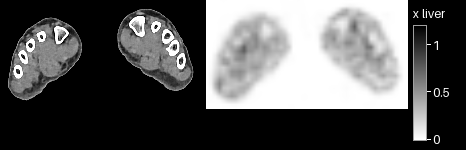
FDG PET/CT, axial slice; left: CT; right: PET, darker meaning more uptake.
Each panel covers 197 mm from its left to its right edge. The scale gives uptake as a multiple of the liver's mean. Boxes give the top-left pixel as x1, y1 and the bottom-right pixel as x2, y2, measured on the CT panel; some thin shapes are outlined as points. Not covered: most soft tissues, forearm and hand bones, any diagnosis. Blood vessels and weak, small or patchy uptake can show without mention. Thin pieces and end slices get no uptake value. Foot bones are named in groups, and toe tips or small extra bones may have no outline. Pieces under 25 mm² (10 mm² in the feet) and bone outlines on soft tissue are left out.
The slice passes through the ankles or feet.
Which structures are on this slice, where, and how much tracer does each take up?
Structures:
- Left metatarsal bones: outline 154,21 159,21 163,29 171,30 179,41 180,51 185,55 183,68 178,68 177,60 170,56 160,32 154,33 149,28 and x1=129 y1=15 x2=145 y2=36; mean uptake 0.2 times the liver's
- Right metatarsal bones: outline 40,30 44,30 45,39 37,42 33,51 28,54 28,62 22,66 22,76 15,77 14,66 20,60 18,52 24,49 28,40 36,37 and x1=54 y1=26 x2=68 y2=43; mean uptake 0.2 times the liver's